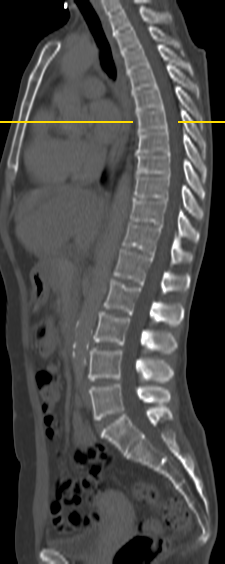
Sagittal CT along the spine; the yellow line, broken over the vertebra, marks the level of the next picture.
The line crosses the T7 vertebral body.
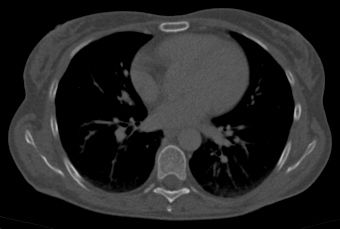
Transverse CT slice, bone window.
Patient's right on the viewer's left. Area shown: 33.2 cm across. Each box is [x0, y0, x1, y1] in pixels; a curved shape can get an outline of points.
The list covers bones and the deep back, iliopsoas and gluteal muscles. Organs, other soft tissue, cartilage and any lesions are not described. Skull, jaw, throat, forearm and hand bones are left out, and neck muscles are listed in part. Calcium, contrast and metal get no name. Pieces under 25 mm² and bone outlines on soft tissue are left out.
[{"structure": "part of T6", "location": "[167, 204, 171, 210]"}, {"structure": "T7 vertebra", "location": "[158, 144, 184, 179] and [153, 188, 189, 202]"}, {"structure": "left 4th rib", "location": "[244, 34, 268, 50]"}, {"structure": "left 5th rib", "location": "[285, 71, 294, 85]"}, {"structure": "left 6th rib", "location": "[295, 104, 300, 120]"}, {"structure": "left 7th rib", "location": "[276, 143, 289, 171]"}, {"structure": "right 4th rib", "location": "[70, 41, 89, 57]"}, {"structure": "right 5th rib", "location": "[50, 81, 57, 99]"}, {"structure": "right 6th rib", "location": "[51, 118, 57, 137]"}, {"structure": "right 7th rib", "location": "[65, 158, 87, 190]"}, {"structure": "sternum", "location": "[159, 21, 188, 31]"}, {"structure": "left scapula", "location": "[287, 141, 315, 171]"}, {"structure": "right scapula", "location": "[25, 131, 62, 174]"}, {"structure": "left deep back muscles", "location": "[175, 197, 204, 211]"}, {"structure": "right deep back muscles", "location": "[136, 195, 166, 210]"}]